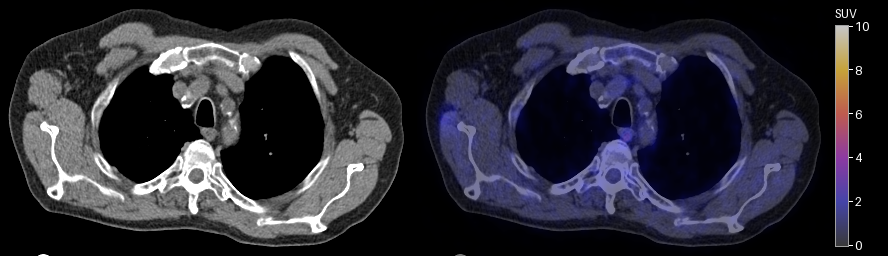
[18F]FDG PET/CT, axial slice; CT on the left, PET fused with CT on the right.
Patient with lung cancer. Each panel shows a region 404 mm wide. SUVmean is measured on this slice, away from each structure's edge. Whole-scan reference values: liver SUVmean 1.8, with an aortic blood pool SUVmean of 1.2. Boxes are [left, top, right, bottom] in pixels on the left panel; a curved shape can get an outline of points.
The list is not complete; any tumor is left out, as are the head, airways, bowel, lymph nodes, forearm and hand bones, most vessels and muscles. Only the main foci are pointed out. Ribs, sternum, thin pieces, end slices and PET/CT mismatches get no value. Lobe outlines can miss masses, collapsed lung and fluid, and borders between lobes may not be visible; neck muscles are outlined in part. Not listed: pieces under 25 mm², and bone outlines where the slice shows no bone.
Chest.
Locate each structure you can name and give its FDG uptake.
[{"structure": "left upper lobe", "location": "[222, 58, 321, 198]", "uptake": "SUVmean about 0.3, well below the liver"}, {"structure": "right upper lobe", "location": "[100, 70, 199, 181]", "uptake": "SUVmean about 0.3, well below the liver"}, {"structure": "left deep back muscles", "location": "[199, 192, 230, 214]", "uptake": "SUVmean about 0.6"}, {"structure": "right deep back muscles", "location": "[157, 188, 187, 209]", "uptake": "SUVmean about 1.0"}, {"structure": "left scapula", "location": "outline 356,163 362,164 362,169 354,171 350,175 347,190 331,201 322,214 321,222 326,227 325,229 314,231 306,221 279,224 259,222 262,217 267,216 275,220 286,221 303,215 319,213 330,200 345,188 347,167"}, {"structure": "right scapula", "location": "outline 43,122 58,129 54,150 63,170 71,175 81,173 116,191 115,197 102,193 85,179 65,180 58,198 48,193 48,188 58,180 58,170 51,154 51,137 41,128"}, {"structure": "sternum", "location": "[182, 43, 243, 67]"}, {"structure": "vertebrae (parts of two levels)", "location": "[189, 139, 215, 160] and outline 186,153 194,161 210,164 210,177 224,188 227,198 220,200 210,187 196,194 189,192 182,184 160,191 166,179 182,174 and [189, 193, 198, 212]", "uptake": "SUVmean about 1.3"}, {"structure": "right ribs", "location": "[149, 53, 168, 74] and outline 114,85 113,94 99,116 98,126 92,124 92,108 97,99 and [96, 156, 118, 178] and outline 178,157 182,160 180,168 170,173 158,188 142,194 134,191 136,185 157,177"}, {"structure": "left ribs", "location": "[291, 53, 319, 101] and [299, 158, 327, 192] and outline 217,163 232,186 259,205 261,211 240,206 227,195 213,174 213,167"}]